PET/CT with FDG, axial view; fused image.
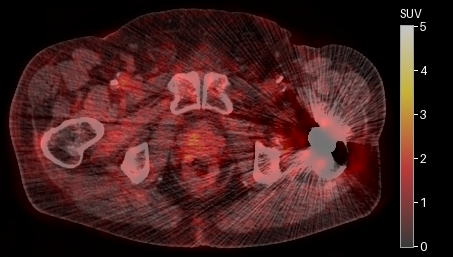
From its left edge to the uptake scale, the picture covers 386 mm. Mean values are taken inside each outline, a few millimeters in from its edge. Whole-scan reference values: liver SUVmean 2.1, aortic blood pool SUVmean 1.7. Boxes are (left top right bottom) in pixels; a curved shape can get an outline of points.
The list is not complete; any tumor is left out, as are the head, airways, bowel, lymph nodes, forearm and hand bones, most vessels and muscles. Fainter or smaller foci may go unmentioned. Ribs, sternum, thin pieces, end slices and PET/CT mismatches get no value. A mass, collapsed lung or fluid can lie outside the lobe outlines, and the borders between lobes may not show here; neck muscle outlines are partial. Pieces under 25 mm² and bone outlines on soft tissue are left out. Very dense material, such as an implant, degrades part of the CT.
Pelvis.
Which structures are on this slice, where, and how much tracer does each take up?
Structures:
Left gluteus maximus: (219 184 327 231); SUVmean 0.7
Right gluteus maximus: (51 170 178 226); SUVmean 0.7
Right iliopsoas: (85 86 109 112); SUVmean 0.9
Left pubic bone: (201 72 231 114); SUVmean 1.1
Left hip bone: (254 142 293 184); SUVmean 1.1
Right pubic bone: (168 72 199 114); SUVmean 1.3
Right ischium: (120 143 148 184); SUVmean 0.9
Left femur: (305 120 345 179); SUVmean 0.4
Right femur: (41 116 104 167); SUVmean 0.6